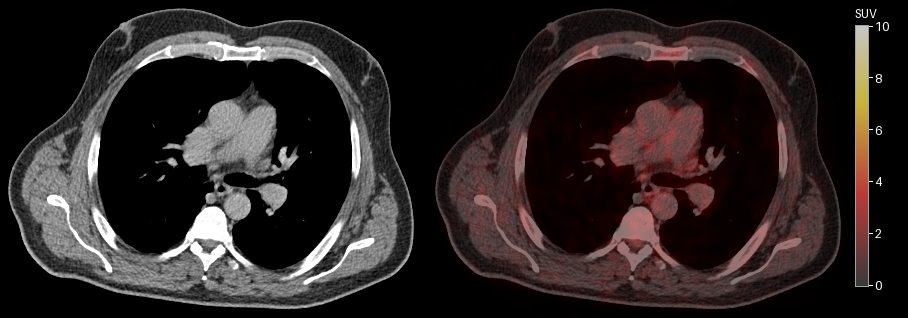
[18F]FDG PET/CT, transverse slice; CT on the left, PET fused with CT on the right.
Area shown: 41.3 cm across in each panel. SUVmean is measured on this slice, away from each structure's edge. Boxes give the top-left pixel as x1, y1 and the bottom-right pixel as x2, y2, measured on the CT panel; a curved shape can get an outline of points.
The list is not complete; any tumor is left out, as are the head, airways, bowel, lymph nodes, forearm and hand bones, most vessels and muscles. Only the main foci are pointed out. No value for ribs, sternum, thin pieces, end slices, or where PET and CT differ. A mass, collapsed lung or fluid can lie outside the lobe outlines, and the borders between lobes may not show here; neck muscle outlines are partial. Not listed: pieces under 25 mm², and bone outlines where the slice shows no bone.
Chest.
Left lower lobe x1=234 y1=191 x2=342 y2=267: SUVmean 0.3. Right lower lobe, x1=106 y1=182 x2=211 y2=250, SUVmean 0.4. The left upper lobe is at x1=249 y1=61 x2=351 y2=201, SUVmean 0.3. The right upper lobe is at x1=98 y1=57 x2=248 y2=206, SUVmean 0.3. Aorta, x1=207 y1=101 x2=243 y2=136 and x1=223 y1=193 x2=251 y2=220, SUVmean 1.2. Pulmonary artery outline 260,104 271,105 276,110 276,120 260,151 257,170 250,170 242,156 226,161 187,161 190,151 216,153 240,132 249,111 and x1=263 y1=184 x2=286 y2=204: SUVmean 1.3. The left deep back muscles are at x1=211 y1=261 x2=247 y2=287, SUVmean 0.9. Right deep back muscles x1=164 y1=256 x2=201 y2=281: SUVmean 0.9. The left scapula is at outline 368,238 372,238 373,241 367,246 352,249 335,269 309,282 304,282 332,269 342,259 350,244. Right scapula at outline 50,195 57,195 66,202 70,225 85,244 103,256 111,267 110,271 96,253 86,248 76,238 69,226 66,211 61,206 48,202 47,198. The sternum is at x1=221 y1=45 x2=260 y2=59. Vertebrae (parts of two levels): x1=192 y1=207 x2=228 y2=241 and x1=192 y1=242 x2=200 y2=249 and x1=212 y1=245 x2=223 y2=252 and x1=190 y1=247 x2=223 y2=269 and x1=230 y1=261 x2=237 y2=267. Right ribs: x1=137 y1=47 x2=173 y2=69 and x1=89 y1=136 x2=99 y2=181 and outline 95,210 105,219 114,233 114,240 112,241 117,249 107,243 98,229 93,213 and x1=159 y1=232 x2=192 y2=259. The left ribs are at x1=307 y1=57 x2=328 y2=75 and x1=351 y1=121 x2=359 y2=176 and outline 338,224 336,238 317,263 293,277 283,278 296,273 307,256 and x1=225 y1=237 x2=250 y2=267.